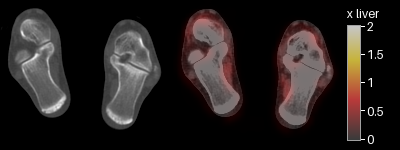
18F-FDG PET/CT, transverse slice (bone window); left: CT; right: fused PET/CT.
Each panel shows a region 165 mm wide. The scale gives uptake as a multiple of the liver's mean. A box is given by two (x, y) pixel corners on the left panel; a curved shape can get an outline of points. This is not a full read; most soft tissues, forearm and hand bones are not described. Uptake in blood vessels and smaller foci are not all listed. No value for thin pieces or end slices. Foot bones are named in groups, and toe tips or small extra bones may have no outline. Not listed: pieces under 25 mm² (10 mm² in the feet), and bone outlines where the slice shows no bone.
Ankle or foot level.
| Structure | Location | Uptake |
|---|---|---|
| left tarsal bones | (106, 31)-(151, 124) | mean uptake 0.1 times the liver's |
| right tarsal bones | (16, 18)-(65, 112) | mean uptake 0.1 times the liver's |